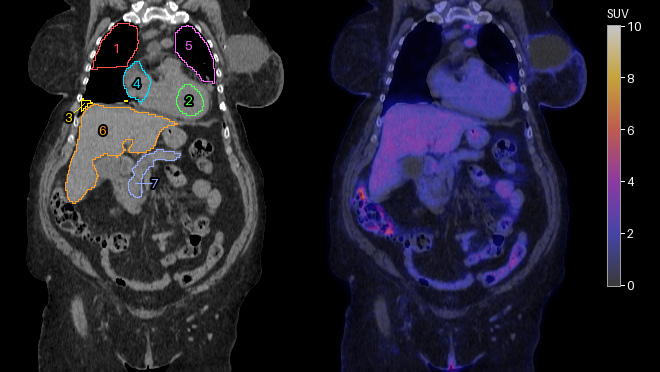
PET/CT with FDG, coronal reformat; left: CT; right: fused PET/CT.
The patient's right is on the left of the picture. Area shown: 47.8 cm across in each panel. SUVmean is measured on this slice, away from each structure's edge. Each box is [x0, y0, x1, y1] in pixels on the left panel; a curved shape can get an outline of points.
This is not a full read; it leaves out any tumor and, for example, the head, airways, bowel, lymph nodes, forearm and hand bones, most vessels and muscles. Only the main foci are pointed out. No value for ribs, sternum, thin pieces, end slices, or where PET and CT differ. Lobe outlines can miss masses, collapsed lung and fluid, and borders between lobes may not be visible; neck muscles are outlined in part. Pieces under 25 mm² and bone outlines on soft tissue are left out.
The plane lies in the front part of the trunk.
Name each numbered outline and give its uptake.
1: right upper lobe, SUVmean 0.4, well below the liver
2: left ventricle, SUVmean 2.2, below the liver
3: right lower lobe
4: right atrium, SUVmean 1.6, below the liver
5: left upper lobe, SUVmean 0.6, well below the liver
6: liver, SUVmean 2.8
7: pancreas, SUVmean 1.7, below the liver
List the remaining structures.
Gallbladder: [95, 156, 118, 178]; SUVmean 0.5, well below the liver
Right middle lobe: [83, 67, 128, 103]; SUVmean 0.6, well below the liver
Stomach: [162, 125, 186, 148]; SUVmean 2.3, below the liver
Myocardium: [164, 75, 208, 120]; SUVmean 2.1, below the liver
Right ventricle: [142, 61, 182, 113]; SUVmean 1.9, below the liver
Portal and splenic vein: [126, 140, 130, 143]
Pulmonary artery: [165, 58, 178, 66]
Left clavicle: [169, 4, 176, 11]
Right clavicle: [132, 2, 142, 11]
Sternum: [142, 7, 172, 22]
Right ribs: [123, 12, 131, 22] and [108, 23, 112, 29] and [96, 39, 100, 45] and [90, 51, 94, 59] and [85, 65, 89, 71] and [83, 77, 87, 85] and [77, 95, 81, 101] and [73, 118, 77, 125]
Left ribs: [195, 26, 200, 32] and [207, 40, 211, 46] and [214, 54, 217, 60] and [216, 70, 220, 76] and [217, 86, 222, 92] and [220, 104, 224, 110] and [224, 128, 228, 138]
There is a focus of increased uptake in the chest, left of the midline, next to the left upper lobe and the myocardium (peak SUV 4.8 in this picture), at [207, 84, 211, 90].
There is also increased uptake at [56, 190, 61, 199] and [82, 230, 88, 232] (brightest of these: peak SUV 6.3 in this picture), outside the named organs.